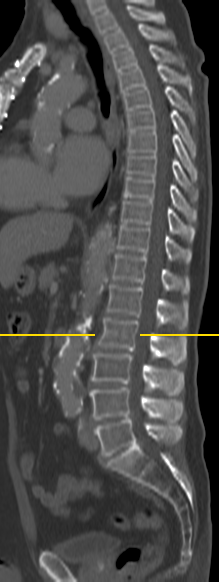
The yellow line on this side view shows where the following axial slice lies.
The line crosses the L2 vertebral body.
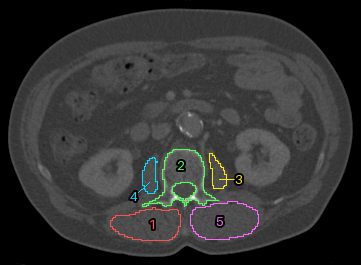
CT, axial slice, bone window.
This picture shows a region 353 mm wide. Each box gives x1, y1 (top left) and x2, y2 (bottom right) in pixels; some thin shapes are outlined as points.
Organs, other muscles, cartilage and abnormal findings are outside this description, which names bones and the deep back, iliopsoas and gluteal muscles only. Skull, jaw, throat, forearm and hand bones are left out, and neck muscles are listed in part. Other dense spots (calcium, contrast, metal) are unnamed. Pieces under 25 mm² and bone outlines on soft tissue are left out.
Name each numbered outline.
1: right deep back muscles
2: L2 vertebra
3: left psoas
4: right psoas
5: left deep back muscles
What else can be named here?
Left 11th rib: x1=318 y1=153 x2=323 y2=168
Right 11th rib: x1=38 y1=163 x2=49 y2=179